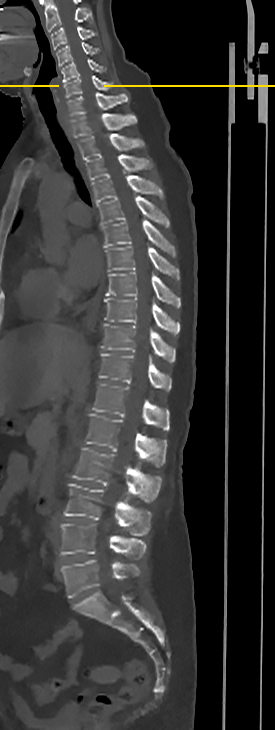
The yellow line on this side view shows where the following axial slice lies.
The slice is at C6.
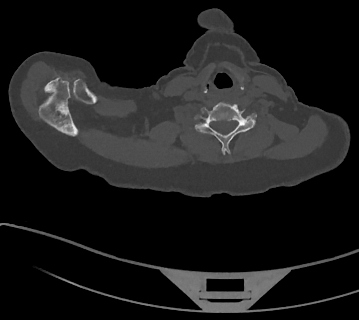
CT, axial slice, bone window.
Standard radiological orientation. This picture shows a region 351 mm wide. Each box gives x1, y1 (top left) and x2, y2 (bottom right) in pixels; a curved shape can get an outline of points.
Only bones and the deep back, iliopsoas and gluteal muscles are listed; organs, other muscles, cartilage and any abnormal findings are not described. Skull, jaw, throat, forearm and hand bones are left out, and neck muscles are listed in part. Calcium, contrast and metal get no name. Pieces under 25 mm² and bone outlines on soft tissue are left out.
C6 vertebra at x1=195 y1=102 x2=256 y2=154. Right clavicle: x1=73 y1=80 x2=101 y2=102. The right scapula is at x1=39 y1=78 x2=80 y2=139. The left deep back muscles (part) are at x1=233 y1=133 x2=265 y2=155. Right deep back muscles (part): x1=186 y1=135 x2=216 y2=157.